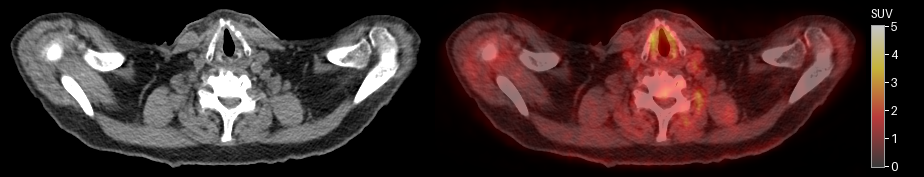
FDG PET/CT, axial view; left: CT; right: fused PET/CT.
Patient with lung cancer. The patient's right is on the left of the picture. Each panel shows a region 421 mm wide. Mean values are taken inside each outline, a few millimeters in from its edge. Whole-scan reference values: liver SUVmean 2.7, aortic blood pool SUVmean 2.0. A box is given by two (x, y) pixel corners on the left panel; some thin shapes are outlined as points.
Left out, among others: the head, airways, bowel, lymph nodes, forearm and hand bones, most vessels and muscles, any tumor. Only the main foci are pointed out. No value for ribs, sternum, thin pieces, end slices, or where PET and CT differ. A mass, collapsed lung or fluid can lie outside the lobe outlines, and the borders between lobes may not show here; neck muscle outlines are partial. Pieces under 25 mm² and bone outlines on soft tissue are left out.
The slice passes through the lower neck.
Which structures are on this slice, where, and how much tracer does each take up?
[{"structure": "left paraspinal muscles (part)", "location": "(235, 113)-(268, 139)", "uptake": "mean SUV 1.6"}, {"structure": "right paraspinal muscles (part)", "location": "(187, 111)-(218, 138)", "uptake": "mean SUV 1.4"}, {"structure": "left clavicle", "location": "(326, 41)-(369, 66)", "uptake": "mean SUV 0.6"}, {"structure": "right clavicle", "location": "(83, 50)-(124, 70)", "uptake": "mean SUV 0.5"}, {"structure": "right humerus", "location": "(41, 36)-(68, 66)"}, {"structure": "left scapula", "location": "(354, 29)-(398, 103)", "uptake": "mean SUV 0.6"}, {"structure": "right scapula", "location": "outline (59, 66) (81, 88) (92, 109) (92, 115) (66, 90) (60, 79)", "uptake": "mean SUV 0.6"}, {"structure": "cervical vertebrae (parts of two levels)", "location": "(202, 71)-(248, 88) and outline (246, 80) (249, 80) (245, 89) (247, 97) (261, 93) (263, 96) (255, 100) (252, 108) (242, 110) (234, 117) (229, 133) (231, 138) (222, 141) (222, 114) (211, 105) (202, 105) (198, 91) (205, 89) (210, 94) (215, 93) (213, 86) (206, 82) (214, 82) (222, 89) (234, 89)", "uptake": "mean SUV 1.3"}]